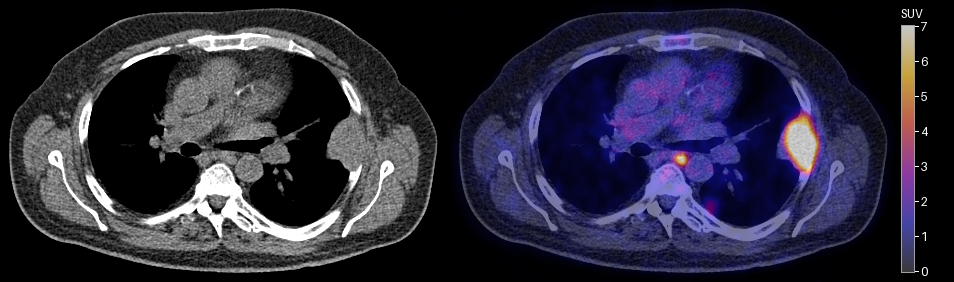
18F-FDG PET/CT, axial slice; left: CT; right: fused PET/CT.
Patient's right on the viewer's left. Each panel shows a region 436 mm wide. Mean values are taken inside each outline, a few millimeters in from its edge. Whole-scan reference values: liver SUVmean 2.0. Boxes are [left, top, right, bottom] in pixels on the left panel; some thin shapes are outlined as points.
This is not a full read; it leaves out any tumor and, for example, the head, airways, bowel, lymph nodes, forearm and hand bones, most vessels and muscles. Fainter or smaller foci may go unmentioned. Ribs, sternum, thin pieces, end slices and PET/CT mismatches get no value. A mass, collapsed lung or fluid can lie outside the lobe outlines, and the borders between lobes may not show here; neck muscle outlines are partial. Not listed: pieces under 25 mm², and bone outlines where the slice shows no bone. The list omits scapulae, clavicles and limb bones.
Thoracic level.
| Structure | Location | Uptake |
|---|---|---|
| left lower lobe | [250, 159, 348, 224] | SUVmean 0.6 away from the focus, well below the liver |
| right lower lobe | [102, 159, 197, 212] | - |
| left upper lobe | [273, 56, 349, 166] | SUVmean 0.6, well below the liver |
| right upper lobe | [88, 56, 184, 184] | SUVmean 0.6, well below the liver |
| myocardium | [255, 81, 280, 107] | - |
| aorta | [176, 79, 208, 112] and [235, 153, 263, 181] | SUVmean 1.7, similar to the liver |
| pulmonary artery | outline 218,59 231,59 238,67 228,109 211,129 200,136 192,140 173,140 170,133 182,119 206,110 215,101 207,67 and [278, 148, 286, 160] | SUVmean 1.7, similar to the liver |
| left deep back muscles | [224, 222, 260, 246] | SUVmean 0.7 |
| right deep back muscles | [173, 219, 212, 243] | SUVmean 0.7 |
| sternum | [209, 33, 244, 50] | - |
| vertebrae (parts of two levels) | [199, 164, 236, 195] and outline 228,201 235,210 235,214 241,216 252,225 250,231 240,228 230,215 223,214 223,207 and [199, 202, 210, 212] and [197, 209, 222, 235] | - |
| right ribs | [121, 48, 168, 69] and [79, 104, 91, 144] and outline 87,176 91,176 97,182 106,197 111,201 114,212 107,209 98,200 88,184 and outline 197,190 200,199 193,208 176,216 150,223 153,218 172,212 188,203 | - |
| left ribs | [289, 41, 314, 58] and [342, 81, 360, 113] and [349, 147, 361, 189] and outline 238,191 260,215 289,230 308,227 333,213 337,215 325,229 312,237 290,240 264,230 255,231 252,221 234,203 | - |
Increased uptake in the chest, left of the midline, next to the left upper lobe covers [332, 111, 369, 173] (peak above SUV 7, the top of the scale). There is a focus of increased uptake in the chest, near the midline, next to the aorta and the spine (peak above SUV 7, the top of the scale), at [222, 151, 236, 166]. There is a focus of increased uptake at the edge of the left lower lobe (peak SUV 3.0 in this picture), at [257, 203, 261, 211].